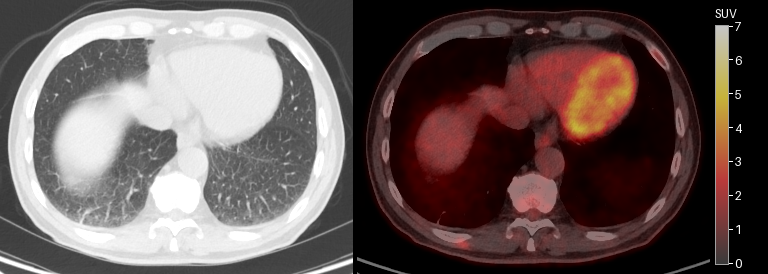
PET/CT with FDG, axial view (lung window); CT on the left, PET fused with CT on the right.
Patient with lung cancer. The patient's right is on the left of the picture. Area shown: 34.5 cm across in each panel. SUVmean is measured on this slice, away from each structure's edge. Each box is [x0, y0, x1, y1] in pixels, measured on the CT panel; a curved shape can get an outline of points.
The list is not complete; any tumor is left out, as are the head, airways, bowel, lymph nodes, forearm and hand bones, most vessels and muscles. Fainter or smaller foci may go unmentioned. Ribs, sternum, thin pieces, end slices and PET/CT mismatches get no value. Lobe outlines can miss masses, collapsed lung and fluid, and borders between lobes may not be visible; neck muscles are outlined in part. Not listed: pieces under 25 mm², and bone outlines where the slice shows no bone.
Lower chest and upper abdomen.
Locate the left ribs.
At [294, 48, 312, 70] and [319, 110, 326, 137] and [314, 154, 322, 177] and [288, 200, 306, 222] and [228, 232, 256, 239].
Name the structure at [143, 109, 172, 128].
Inferior vena cava, SUVmean 1.3.
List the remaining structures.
Right ribs: [58, 47, 69, 57] and [27, 92, 36, 118] and [25, 140, 31, 162] and [32, 183, 45, 206] and [78, 231, 113, 241]
Right ventricle: [173, 45, 251, 105]; SUVmean 1.8
Left upper lobe: [267, 38, 316, 142]; SUVmean 0.3
Liver: [62, 86, 150, 169]; SUVmean 1.6
Right lower lobe: [33, 100, 176, 228]; SUVmean 0.8
Left ventricle: [222, 63, 273, 121]; SUVmean 3.3
Right atrium: [163, 90, 183, 111]
Right middle lobe: [34, 38, 152, 120]; SUVmean 0.3
Left lower lobe: [203, 123, 316, 226]; SUVmean 0.5
Left deep back muscles: [180, 231, 229, 252]; SUVmean 0.6
Myocardium: outline 253,54 267,55 277,62 283,80 278,103 271,114 252,129 234,136 217,135 207,127 202,107 231,70; SUVmean 3.5
Aorta: [177, 147, 207, 176]; SUVmean 1.1
Right deep back muscles: [122, 230, 169, 250]; SUVmean 0.5
Vertebrae (parts of two levels): [153, 174, 198, 212] and [148, 218, 196, 237] and [197, 229, 202, 237] and [170, 238, 176, 250]; SUVmean 1.4